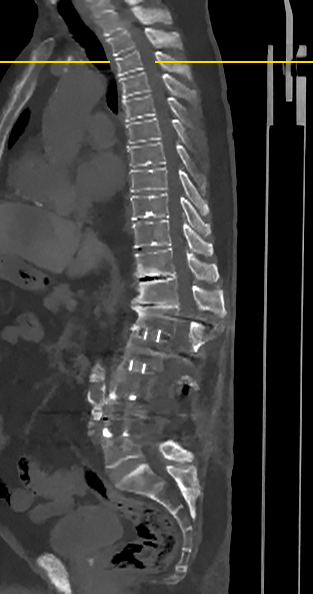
Sagittal CT along the spine; the yellow line, broken over the vertebra, marks the level of the next picture.
The line runs through the body of T3.
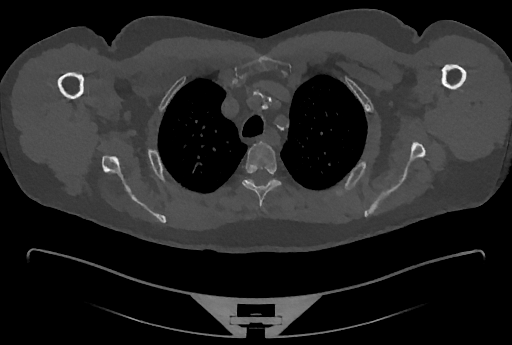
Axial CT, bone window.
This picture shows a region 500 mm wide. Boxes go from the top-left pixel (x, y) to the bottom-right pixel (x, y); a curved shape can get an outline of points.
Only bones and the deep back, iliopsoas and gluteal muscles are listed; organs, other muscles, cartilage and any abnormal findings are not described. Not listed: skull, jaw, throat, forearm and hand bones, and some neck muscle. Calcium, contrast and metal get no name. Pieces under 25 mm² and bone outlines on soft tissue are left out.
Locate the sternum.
Outline (259, 56) (275, 58) (281, 62) (285, 60) (292, 66) (289, 69) (286, 66) (279, 67) (276, 64) (274, 66) (272, 61) (262, 64) (256, 62) (246, 68) (244, 76) (236, 75) (236, 68).
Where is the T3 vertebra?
At (244, 144) to (277, 173) and outline (273, 180) (277, 180) (280, 184) (266, 193) (261, 202) (261, 207) (259, 207) (258, 196) (252, 190) (242, 186) (242, 182) (251, 182) (255, 187) (266, 187).
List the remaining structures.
Right scapula: outline (103, 156) (114, 156) (119, 160) (120, 172) (132, 195) (153, 213) (162, 214) (165, 222) (159, 221) (142, 205) (133, 201) (119, 176) (104, 172)
Left scapula: outline (414, 142) (423, 145) (426, 155) (414, 159) (401, 186) (390, 193) (374, 212) (365, 215) (365, 211) (382, 193) (386, 193) (401, 181)
Right 3rd rib: (147, 148) to (162, 179)
Right deep back muscles: (221, 189) to (256, 213)
Right 2nd rib: (160, 75) to (187, 107)
Left 2nd rib: (345, 75) to (373, 110)
Left humerus: (442, 62) to (467, 89)
Left 3rd rib: (346, 160) to (367, 188)
Left deep back muscles: (266, 189) to (297, 213)
Right humerus: (57, 71) to (83, 98)